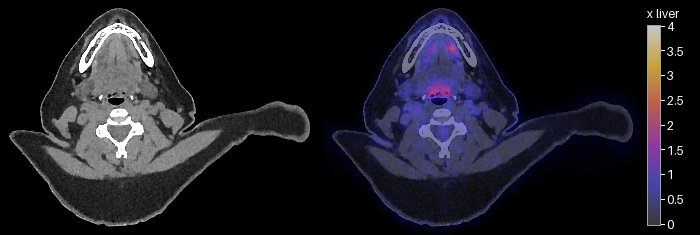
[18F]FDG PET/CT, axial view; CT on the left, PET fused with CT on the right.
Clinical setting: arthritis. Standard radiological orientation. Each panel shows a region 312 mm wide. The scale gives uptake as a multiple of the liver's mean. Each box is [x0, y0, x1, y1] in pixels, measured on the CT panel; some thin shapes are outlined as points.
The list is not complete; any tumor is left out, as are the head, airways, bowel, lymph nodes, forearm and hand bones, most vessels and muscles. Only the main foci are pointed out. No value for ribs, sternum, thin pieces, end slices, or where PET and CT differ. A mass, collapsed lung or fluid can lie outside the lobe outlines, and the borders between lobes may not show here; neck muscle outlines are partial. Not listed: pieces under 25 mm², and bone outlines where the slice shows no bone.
Level of the middle cervical spine.
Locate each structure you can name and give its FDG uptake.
| Structure | Location |
|---|---|
| cervical vertebrae (parts of two levels) | [111, 109, 127, 114] and outline 128,115 134,123 142,126 144,133 131,137 126,143 124,151 127,156 120,153 117,157 117,146 106,137 97,137 96,129 104,125 107,119 118,122 |
Focal uptake at the level of the middle of the neck, over 4 cm in front of the spine, near the midline, at [124, 43, 133, 54]: up to 2.4 x liver. Focal uptake at the level of the middle of the neck, near the midline, in front of the spine, at [105, 85, 127, 97]: up to 1.9 x liver.